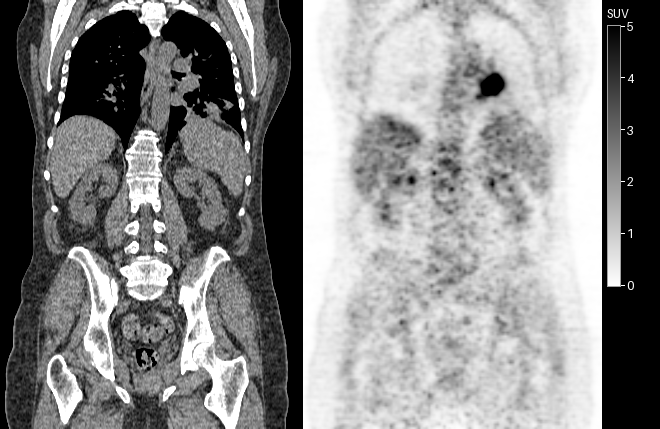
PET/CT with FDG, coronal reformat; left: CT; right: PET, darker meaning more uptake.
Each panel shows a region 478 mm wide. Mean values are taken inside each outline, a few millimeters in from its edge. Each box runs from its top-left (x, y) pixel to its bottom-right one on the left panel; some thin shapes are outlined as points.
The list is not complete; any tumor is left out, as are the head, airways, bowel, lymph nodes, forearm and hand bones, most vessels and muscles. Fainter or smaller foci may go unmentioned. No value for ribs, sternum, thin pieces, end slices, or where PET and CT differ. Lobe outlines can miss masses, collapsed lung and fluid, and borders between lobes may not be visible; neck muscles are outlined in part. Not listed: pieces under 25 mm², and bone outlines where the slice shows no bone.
The plane lies in the back part of the trunk.
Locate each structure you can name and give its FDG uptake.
Structures:
- Left kidney: (173, 167) to (227, 229); SUVmean about 2.2
- Right kidney: (69, 163) to (117, 224); SUVmean about 2.4
- Liver: (49, 116) to (115, 198); SUVmean about 2.5
- Left lower lobe: (165, 114) to (183, 151) and outline (237, 103) (242, 138) (240, 133) (233, 126) (224, 121) (234, 115); SUVmean about 0.7
- Right lower lobe: (58, 60) to (144, 145); SUVmean about 0.7
- Left upper lobe: (162, 11) to (236, 102); SUVmean about 0.6
- Right upper lobe: (68, 11) to (148, 78); SUVmean about 0.5
- Spleen: (179, 120) to (245, 196); SUVmean about 2.2
- Aorta: (151, 43) to (176, 130); SUVmean about 1.8
- Pulmonary artery: (173, 58) to (188, 72); SUVmean about 2.1
- Left gluteus medius: (212, 262) to (254, 349); SUVmean about 1.1
- Right gluteus medius: (39, 259) to (82, 362); SUVmean about 1.2
- Left gluteus minimus: outline (210, 298) (216, 305) (217, 317) (222, 331) (231, 343) (231, 351) (224, 349) (218, 339) (215, 338) (215, 333) (207, 314); SUVmean about 1.8
- Right gluteus minimus: outline (84, 300) (89, 305) (89, 316) (85, 331) (75, 347) (66, 353) (60, 353) (65, 349) (74, 332); SUVmean about 1.0
- Left psoas: (162, 180) to (186, 248); SUVmean about 1.1
- Left iliopsoas: (187, 259) to (197, 274)
- Right psoas: (106, 182) to (125, 241); SUVmean about 1.0
- Left ilium and acetabulum: outline (214, 245) (221, 247) (229, 259) (225, 259) (217, 266) (205, 288) (205, 314) (213, 340) (209, 346) (199, 347) (195, 350) (194, 357) (199, 363) (197, 368) (187, 370) (184, 374) (181, 374) (181, 356) (187, 334) (187, 315) (183, 302) (184, 290) (186, 287) (192, 287) (200, 276) (210, 247); SUVmean about 1.5
- Left inferior pubic (ischiopubic) ramus and ischium: (163, 386) to (174, 400); SUVmean about 1.4
- Right ilium and acetabulum: (68, 245) to (113, 381); SUVmean about 1.4
- Right inferior pubic (ischiopubic) ramus and ischium: (115, 386) to (128, 402); SUVmean about 1.6
- Sacrum: (128, 288) to (161, 299) and (112, 279) to (117, 299)
- Left femur: (193, 343) to (247, 428); SUVmean about 1.0
- Right femur: (46, 354) to (81, 424); SUVmean about 0.9
- Left scapula: outline (228, 0) (243, 0) (251, 24) (255, 77) (255, 93) (253, 96) (251, 93) (253, 87) (251, 52); SUVmean about 1.1
- Right scapula: outline (60, 0) (75, 1) (72, 4) (69, 14) (66, 21) (64, 22) (61, 33) (55, 43) (51, 54) (48, 71) (50, 89) (47, 89) (48, 66) (51, 53) (51, 28) (54, 15); SUVmean about 1.1
- Vertebrae (parts of 10 levels): (128, 0) to (141, 5) and (165, 0) to (177, 3) and (142, 2) to (165, 20) and (145, 21) to (161, 35) and (139, 129) to (153, 134) and (126, 135) to (160, 154) and (126, 155) to (160, 175) and (126, 178) to (159, 198) and (131, 199) to (143, 211) and (146, 199) to (159, 211) and (124, 221) to (138, 233) and (154, 221) to (164, 231) and (124, 242) to (138, 254) and (154, 242) to (166, 252) and (138, 257) to (149, 258) and (120, 260) to (170, 286); SUVmean about 2.3 outside the focus
- Right ribs: (110, 2) to (134, 12) and (85, 19) to (94, 29) and (72, 37) to (76, 46) and (65, 51) to (70, 59) and (63, 66) to (67, 72) and (60, 77) to (66, 87) and (59, 92) to (64, 102) and (54, 112) to (59, 123) and (48, 137) to (51, 147) and (44, 170) to (48, 179) and (51, 206) to (56, 211)
- Left ribs: (175, 2) to (196, 14) and (210, 22) to (219, 31) and (226, 41) to (231, 50) and (231, 54) to (235, 63) and (234, 67) to (237, 78) and (236, 82) to (240, 93) and (239, 97) to (243, 110) and (241, 118) to (245, 128) and (245, 141) to (249, 151) and (246, 176) to (249, 184) and (239, 208) to (243, 214)
On PET there is increased uptake at (187, 180) to (190, 186), in or next to the left kidney (peak over SUV 5, where the scale ends). On PET there is increased uptake at (92, 178) to (95, 183) and (105, 176) to (111, 183), in or next to the right kidney (brightest of these: peak over SUV 5, where the scale ends).
A focus of increased uptake lies in the chest, left of the midline, next to the left upper lobe, at (173, 73) to (201, 98); peak over SUV 5, where the scale ends. There is a focus of increased uptake in the spine (peak SUV 4.2 in this picture), at (151, 169) to (156, 171).